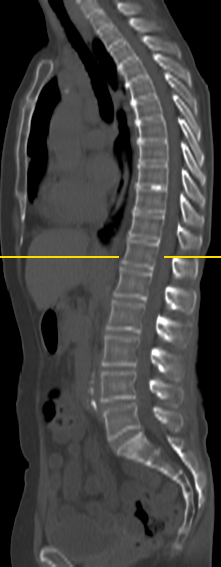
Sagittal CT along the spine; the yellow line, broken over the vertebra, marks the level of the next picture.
The line runs through the body of T12.
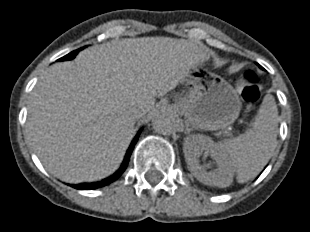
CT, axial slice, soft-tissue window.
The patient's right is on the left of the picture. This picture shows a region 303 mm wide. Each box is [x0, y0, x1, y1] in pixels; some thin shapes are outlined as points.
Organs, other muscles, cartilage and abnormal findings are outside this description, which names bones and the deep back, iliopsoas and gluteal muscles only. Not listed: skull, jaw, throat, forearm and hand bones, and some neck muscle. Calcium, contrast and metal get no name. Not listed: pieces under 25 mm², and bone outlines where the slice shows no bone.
[{"structure": "T12 vertebra", "location": "[134, 135, 176, 194]"}, {"structure": "left 7th rib", "location": "[258, 60, 272, 73]"}, {"structure": "left 8th rib", "location": "[278, 91, 286, 103]"}, {"structure": "left 9th rib", "location": "[281, 121, 286, 137]"}, {"structure": "left 10th rib", "location": "[256, 164, 270, 183]"}, {"structure": "left 11th rib", "location": "[211, 195, 230, 202]"}, {"structure": "left 12th rib", "location": "[174, 169, 184, 184]"}, {"structure": "right 7th rib", "location": "[51, 49, 69, 59]"}, {"structure": "right 8th rib", "location": "[27, 78, 36, 91]"}, {"structure": "right 9th rib", "location": "[19, 107, 26, 122]"}, {"structure": "right 10th rib", "location": "[31, 154, 46, 174]"}, {"structure": "right 11th rib", "location": "[79, 191, 100, 196]"}, {"structure": "right 12th rib", "location": "[124, 170, 133, 184]"}, {"structure": "left deep back muscles", "location": "[157, 191, 210, 214]"}, {"structure": "right deep back muscles", "location": "[99, 189, 149, 213]"}]